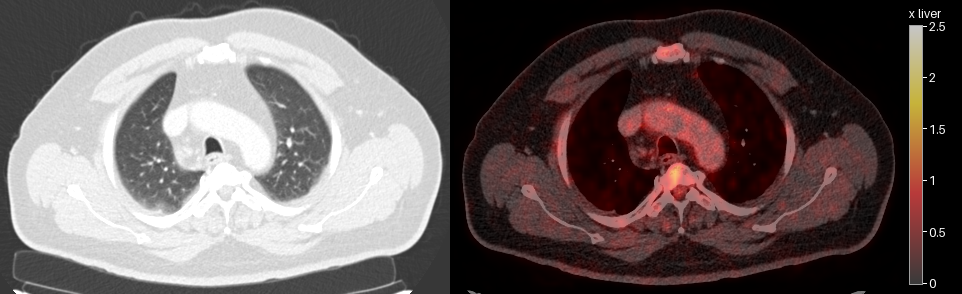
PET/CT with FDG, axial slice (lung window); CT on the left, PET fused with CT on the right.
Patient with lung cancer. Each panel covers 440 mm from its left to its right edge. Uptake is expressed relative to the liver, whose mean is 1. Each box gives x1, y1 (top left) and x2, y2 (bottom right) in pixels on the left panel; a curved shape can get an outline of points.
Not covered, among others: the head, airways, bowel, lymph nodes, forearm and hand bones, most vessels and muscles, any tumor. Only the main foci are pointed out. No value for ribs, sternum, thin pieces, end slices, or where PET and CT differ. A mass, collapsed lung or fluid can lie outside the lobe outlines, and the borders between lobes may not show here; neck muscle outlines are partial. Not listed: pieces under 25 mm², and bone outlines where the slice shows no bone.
Thoracic level.
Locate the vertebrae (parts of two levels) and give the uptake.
At x1=208 y1=164 x2=242 y2=186 and x1=194 y1=189 x2=217 y2=215 and x1=233 y1=189 x2=259 y2=209 and x1=221 y1=198 x2=239 y2=219; about 0.9 x liver.
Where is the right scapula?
Outline 70,185 79,187 98,215 116,225 130,228 134,233 144,234 148,240 139,242 135,235 127,233 131,232 129,230 100,219 83,200 68,192.
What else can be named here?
Left scapula: outline 374,168 381,169 381,176 366,190 358,201 350,207 329,216 322,223 319,231 302,230 299,228 300,225 314,225 330,213 339,211 355,201 368,184 371,172
Aorta: x1=191 y1=103 x2=270 y2=168; about 0.6 x liver
Left paraspinal muscles: x1=232 y1=206 x2=264 y2=229; about 0.3 x liver
Upper lobe of the left lung: x1=246 y1=64 x2=331 y2=202; about 0.2 x liver
Upper lobe of the right lung: x1=114 y1=72 x2=204 y2=212; about 0.2 x liver
Sternum: x1=201 y1=43 x2=231 y2=61
Left ribs: x1=331 y1=126 x2=339 y2=175 and outline 245,173 249,176 248,185 274,204 286,209 301,209 283,214 262,207 261,203 243,187
Right paraspinal muscles: x1=189 y1=207 x2=222 y2=234; about 0.3 x liver
Right ribs: x1=104 y1=118 x2=114 y2=185 and outline 202,178 206,181 206,193 192,213 171,225 152,225 135,214 154,218 173,215 200,190